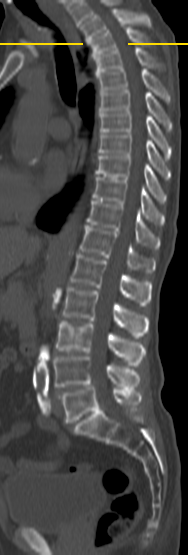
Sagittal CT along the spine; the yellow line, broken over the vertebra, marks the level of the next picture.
The line crosses the T3 vertebral body.
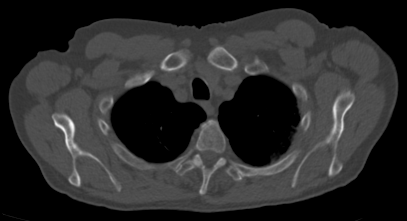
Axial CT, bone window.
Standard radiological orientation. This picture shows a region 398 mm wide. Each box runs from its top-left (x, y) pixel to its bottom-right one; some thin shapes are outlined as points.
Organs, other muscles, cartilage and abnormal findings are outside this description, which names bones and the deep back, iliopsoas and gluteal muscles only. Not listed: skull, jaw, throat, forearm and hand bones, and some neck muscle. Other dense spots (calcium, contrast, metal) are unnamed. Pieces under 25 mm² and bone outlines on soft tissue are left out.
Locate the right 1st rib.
At (126, 72) to (152, 88).
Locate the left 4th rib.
Outline (293, 152) (295, 156) (291, 163) (277, 173) (242, 175) (231, 165) (233, 162) (245, 167) (271, 166).
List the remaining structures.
Right 4th rib: outline (113, 144) (125, 147) (130, 154) (146, 163) (171, 163) (171, 166) (166, 168) (156, 166) (141, 170) (119, 157) and (173, 150) to (192, 167)
Right 2nd rib: (99, 98) to (112, 113)
Left clavicle: (209, 47) to (239, 70)
Left 2nd rib: (293, 84) to (306, 99)
Right 3rd rib: (99, 120) to (109, 134)
Left scapula: outline (342, 89) (350, 90) (355, 98) (344, 116) (344, 130) (336, 148) (340, 170) (329, 175) (333, 149) (330, 145) (318, 147) (301, 165) (293, 185) (299, 164) (325, 137) (332, 121) (333, 101)
Left 3rd rib: (301, 112) to (309, 131)
T3 vertebra: (196, 120) to (224, 153) and (199, 166) to (219, 193)
Left deep back muscles: (210, 172) to (237, 193)
Part of T4: (176, 155) to (201, 174) and (227, 168) to (241, 179) and (214, 158) to (226, 165)
Right scapula: outline (59, 111) (73, 120) (76, 141) (105, 166) (118, 183) (118, 189) (104, 167) (88, 156) (78, 157) (75, 162) (80, 184) (77, 186) (69, 181) (72, 158) (65, 146) (63, 132) (52, 119) (52, 114)
Right deep back muscles: (169, 171) to (200, 191)
Left 1st rib: (244, 60) to (268, 74)
Right clavicle: (157, 51) to (189, 71)